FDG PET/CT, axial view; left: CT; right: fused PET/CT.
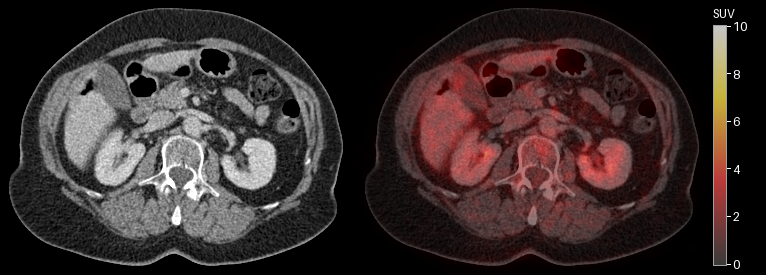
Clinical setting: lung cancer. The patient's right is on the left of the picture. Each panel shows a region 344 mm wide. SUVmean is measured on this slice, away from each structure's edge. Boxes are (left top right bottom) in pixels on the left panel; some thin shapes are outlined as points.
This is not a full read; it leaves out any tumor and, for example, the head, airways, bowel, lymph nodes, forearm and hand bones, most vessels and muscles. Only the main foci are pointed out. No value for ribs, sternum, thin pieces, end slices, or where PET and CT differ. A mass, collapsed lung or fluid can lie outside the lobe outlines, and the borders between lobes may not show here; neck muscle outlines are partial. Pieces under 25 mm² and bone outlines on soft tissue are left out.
The slice passes through the abdomen.
Anatomy and uptake:
- Gallbladder: (93 65 129 107); SUVmean about 2.0
- Left kidney: (221 138 275 189); SUVmean about 2.4
- Right kidney: (95 128 144 184); SUVmean about 2.5
- Liver: (64 90 115 167) and (144 50 198 70); SUVmean about 2.2
- Pancreas: (156 81 186 107); SUVmean about 1.6
- Stomach: (193 47 235 77) and (165 61 192 80) and (127 61 151 78); SUVmean about 0.9
- Aorta: (182 116 201 135); SUVmean about 1.7
- Inferior vena cava: (148 110 174 127); SUVmean about 1.6
- Left deep back muscles: (185 196 247 240); SUVmean about 1.0
- Right deep back muscles: (104 188 171 234); SUVmean about 0.8
- Left psoas: (207 150 218 180)
- Right psoas: (138 147 155 175); SUVmean about 1.0
- Vertebrae (parts of two levels): outline 172,136 186,136 200,144 203,151 201,178 218,195 202,192 196,200 191,187 184,189 195,174 180,164 167,170 175,187 167,183 161,190 154,183 142,183 161,172 164,166 161,150 164,142 and (172 207 180 223); SUVmean about 2.1
- Right rib: (85 190 100 195)
- Left rib: (264 202 278 207)